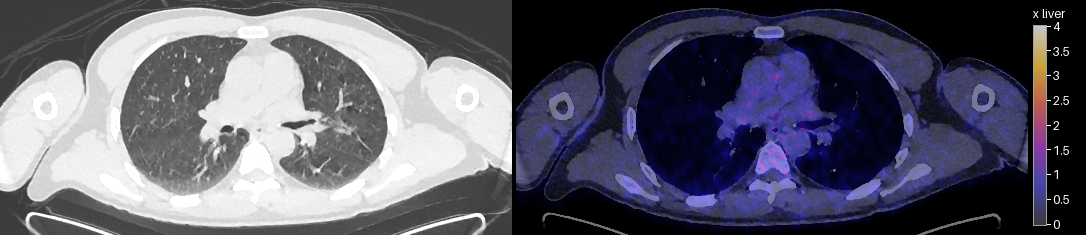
18F-FDG PET/CT, transverse slice (lung window); left: CT; right: fused PET/CT.
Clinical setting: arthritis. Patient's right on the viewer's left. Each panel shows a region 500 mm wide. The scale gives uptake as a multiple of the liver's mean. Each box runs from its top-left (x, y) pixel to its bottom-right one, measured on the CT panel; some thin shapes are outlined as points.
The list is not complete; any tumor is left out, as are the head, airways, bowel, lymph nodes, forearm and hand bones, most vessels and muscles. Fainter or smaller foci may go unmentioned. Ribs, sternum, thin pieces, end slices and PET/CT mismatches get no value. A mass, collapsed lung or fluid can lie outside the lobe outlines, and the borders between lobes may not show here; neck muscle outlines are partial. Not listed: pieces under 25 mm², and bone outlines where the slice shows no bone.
Thoracic level.
Left lower lobe (279, 137) to (372, 190): mean uptake 0.3 times the liver's. The right lower lobe is at (124, 128) to (248, 194), mean uptake 0.3 times the liver's. Right middle lobe, (120, 62) to (212, 142), mean uptake 0.2 times the liver's. The left upper lobe is at (272, 34) to (387, 162), mean uptake 0.2 times the liver's. The right upper lobe is at (143, 34) to (246, 99), mean uptake 0.2 times the liver's. Aorta, (227, 59) to (261, 93) and (267, 131) to (294, 156), mean uptake 0.7 times the liver's. The pulmonary artery is at outline (272, 54) (290, 60) (293, 77) (287, 91) (264, 103) (247, 119) (214, 125) (212, 120) (215, 117) (227, 114) (260, 93) (264, 58), mean uptake 0.7 times the liver's. The left deep back muscles are at (261, 191) to (303, 210), mean uptake 0.5 times the liver's. Right deep back muscles, (211, 191) to (251, 211), mean uptake 0.6 times the liver's. The left humerus is at (456, 85) to (478, 111), mean uptake 0.4 times the liver's. The right humerus is at (32, 93) to (57, 121), mean uptake 0.2 times the liver's. Left scapula at outline (402, 165) (412, 165) (412, 173) (397, 181) (391, 181) (375, 193) (367, 196) (365, 194) (368, 189) (375, 189) (383, 185) (388, 177). Right scapula: outline (103, 174) (119, 180) (130, 192) (140, 195) (142, 199) (138, 201) (125, 194) (116, 193) (101, 181). Sternum at (238, 26) to (267, 38). Vertebrae (parts of two levels) (238, 143) to (274, 174) and (235, 180) to (277, 194) and (252, 195) to (257, 204): mean uptake 1.0 times the liver's. Right ribs: (134, 40) to (165, 69) and (111, 107) to (119, 139) and (124, 163) to (143, 186) and (171, 194) to (205, 205). The left ribs are at (360, 61) to (382, 89) and (388, 115) to (396, 136) and (380, 149) to (391, 166) and (331, 180) to (364, 199).